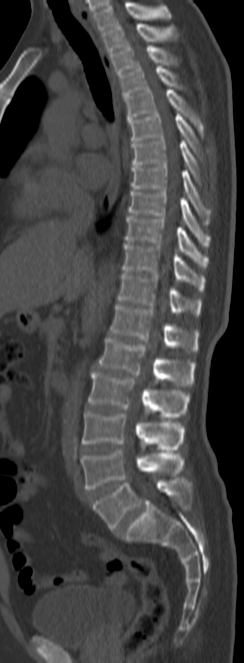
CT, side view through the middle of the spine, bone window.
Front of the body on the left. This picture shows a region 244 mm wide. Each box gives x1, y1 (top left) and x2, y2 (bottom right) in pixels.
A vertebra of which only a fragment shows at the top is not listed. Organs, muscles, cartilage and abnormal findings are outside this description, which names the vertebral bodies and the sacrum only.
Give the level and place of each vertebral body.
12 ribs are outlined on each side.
Levels are numbered from the top of the neck down, with 7 cervical, then 12 thoracic (whether or not they carry ribs), then lumbar. Counted this way, this spine has six lumbar vertebrae, the last being L6. Other ways of numbering can give other names.
C7: x1=89 y1=0 x2=99 y2=8 (cut by the top edge). The T1 vertebra is at x1=95 y1=9 x2=115 y2=27. The T2 vertebra is at x1=103 y1=28 x2=125 y2=49. The T3 vertebra is at x1=111 y1=50 x2=134 y2=70. T4 at x1=120 y1=71 x2=144 y2=93. T5: x1=126 y1=93 x2=154 y2=116. T6: x1=131 y1=117 x2=161 y2=140. The T7 vertebra is at x1=134 y1=141 x2=166 y2=164. The T8 vertebra is at x1=134 y1=168 x2=166 y2=188. The T9 vertebra is at x1=131 y1=193 x2=166 y2=215. The T10 vertebra is at x1=127 y1=219 x2=163 y2=242. T11: x1=125 y1=246 x2=158 y2=270. T12: x1=120 y1=276 x2=155 y2=303. The L1 vertebra is at x1=111 y1=306 x2=150 y2=337. The L2 vertebra is at x1=100 y1=339 x2=143 y2=373. The L3 vertebra is at x1=90 y1=373 x2=133 y2=405. L4 at x1=83 y1=414 x2=124 y2=443. L5 at x1=81 y1=452 x2=124 y2=488. L6: x1=96 y1=485 x2=137 y2=526. The sacrum and coccyx are at x1=123 y1=498 x2=208 y2=644.